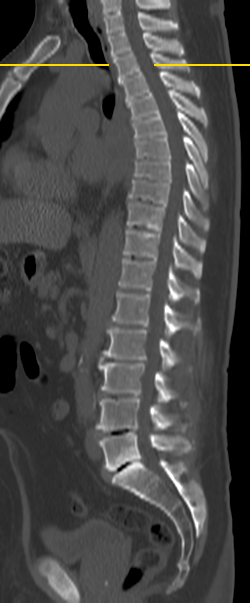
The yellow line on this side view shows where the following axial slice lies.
The line crosses the T3 vertebral body.
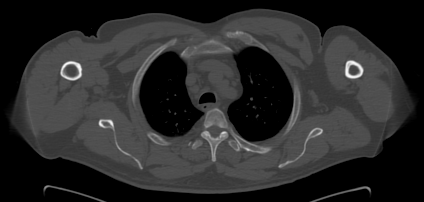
Transverse CT slice, bone window.
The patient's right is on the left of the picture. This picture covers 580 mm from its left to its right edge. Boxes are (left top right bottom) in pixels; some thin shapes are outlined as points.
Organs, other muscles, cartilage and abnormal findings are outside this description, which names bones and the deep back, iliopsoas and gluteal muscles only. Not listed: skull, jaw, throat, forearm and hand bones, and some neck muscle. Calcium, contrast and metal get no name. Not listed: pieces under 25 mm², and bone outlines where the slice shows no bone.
| Structure | Location |
|---|---|
| T3 vertebra | (204 108 226 128) and outline 203,131 208,131 214,138 227,133 227,137 218,143 215,148 214,161 212,160 212,150 209,141 201,136 201,132 |
| part of T4 | (228 140 238 150) and (192 140 201 148) and (221 131 226 134) |
| sternum | (191 39 229 55) |
| left humerus | (344 60 363 78) |
| right humerus | (60 60 82 80) |
| left scapula | outline 315,127 319,127 322,132 311,137 306,142 304,152 297,159 280,167 280,164 295,159 302,152 309,132 |
| right scapula | outline 101,118 108,118 112,121 118,145 125,152 135,156 142,165 141,168 131,157 117,147 113,131 110,128 103,128 99,125 98,122 |
| left deep back muscles | (217 143 239 163) |
| right deep back muscles | (182 143 210 162) |
| right ribs | outline 173,38 175,39 174,44 169,44 162,49 147,65 134,96 134,105 133,83 137,72 154,51 and (147 132 169 145) |
| left ribs | outline 239,31 255,39 268,51 259,46 247,44 246,41 248,38 238,35 and outline 295,85 300,97 299,111 292,126 283,135 289,126 293,111 and outline 228,127 243,140 257,146 269,148 269,150 260,153 241,147 228,130 |